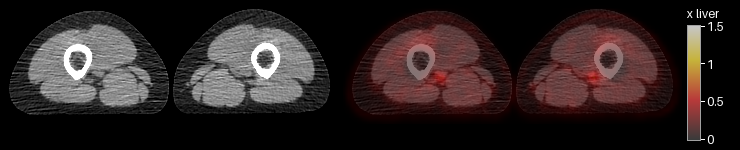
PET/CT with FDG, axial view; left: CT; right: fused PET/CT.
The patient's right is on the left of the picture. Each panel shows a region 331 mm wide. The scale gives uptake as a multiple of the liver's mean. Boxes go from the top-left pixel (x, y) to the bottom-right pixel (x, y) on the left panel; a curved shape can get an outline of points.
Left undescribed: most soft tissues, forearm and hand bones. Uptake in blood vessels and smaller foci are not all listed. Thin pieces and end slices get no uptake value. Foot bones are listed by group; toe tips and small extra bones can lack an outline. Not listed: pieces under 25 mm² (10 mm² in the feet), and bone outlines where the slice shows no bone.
Thigh level.
[{"structure": "left femur", "location": "(251, 42) to (279, 78)", "uptake": "about 0.1 x liver"}, {"structure": "right femur", "location": "(63, 43) to (91, 79)", "uptake": "about 0.1 x liver"}]